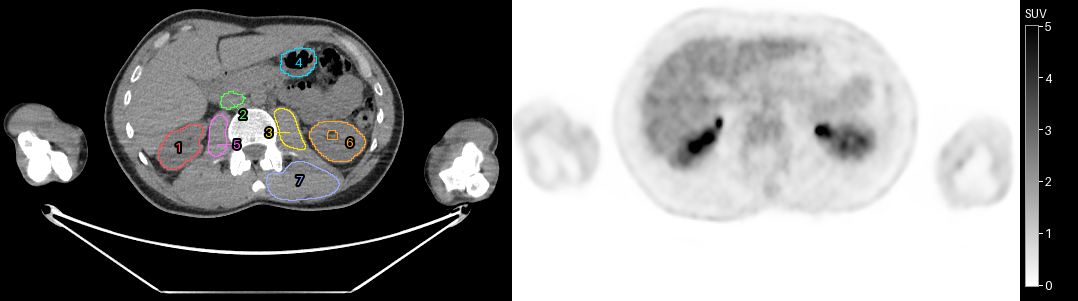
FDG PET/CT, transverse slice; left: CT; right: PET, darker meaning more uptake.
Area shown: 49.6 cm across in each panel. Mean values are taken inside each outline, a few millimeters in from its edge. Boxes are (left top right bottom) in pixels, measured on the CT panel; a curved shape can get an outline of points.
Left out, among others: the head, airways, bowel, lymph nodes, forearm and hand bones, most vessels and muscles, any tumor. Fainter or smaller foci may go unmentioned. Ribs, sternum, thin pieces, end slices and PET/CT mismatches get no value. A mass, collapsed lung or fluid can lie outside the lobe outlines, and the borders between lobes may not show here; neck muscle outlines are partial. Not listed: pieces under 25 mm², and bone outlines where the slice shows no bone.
The slice passes through the abdomen.
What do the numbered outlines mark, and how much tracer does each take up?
1: right kidney, SUVmean about 3.6, above the liver
2: inferior vena cava, SUVmean about 1.5, below the liver
3: left psoas, SUVmean about 0.8
4: stomach, SUVmean about 0.9, below the liver
5: right psoas, SUVmean about 0.7
6: left kidney, SUVmean about 3.0, above the liver
7: left deep back muscles, SUVmean about 0.6
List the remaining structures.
Gallbladder: (195 79 208 89)
Liver: (132 30 303 153); SUVmean about 1.9
Pancreas: (226 67 276 92); SUVmean about 1.3, below the liver
Aorta: (251 88 267 104); SUVmean about 1.6, below the liver
Right deep back muscles: (170 168 251 206); SUVmean about 0.5
Left humerus: (440 143 484 192); SUVmean about 0.2
Right humerus: (18 132 70 179); SUVmean about 0.3
Vertebrae (parts of two levels): (228 109 281 175) and (260 158 271 169) and (239 159 250 173) and (253 181 263 190); SUVmean about 1.8
Right ribs: (131 67 140 81) and (124 92 129 104) and (126 124 132 137) and (140 153 146 163)
Left ribs: (375 84 382 94) and (378 110 382 122) and (371 140 376 149)
Increased uptake in or close to the left kidney lies at (303 126 319 136); peak over SUV 5, where the scale ends. Increased uptake in or close to the right kidney lies at (176 130 202 153) and (204 119 209 127); brightest of these: peak over SUV 5, where the scale ends.